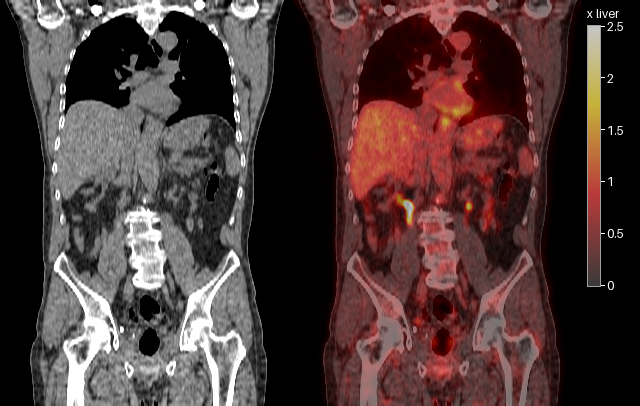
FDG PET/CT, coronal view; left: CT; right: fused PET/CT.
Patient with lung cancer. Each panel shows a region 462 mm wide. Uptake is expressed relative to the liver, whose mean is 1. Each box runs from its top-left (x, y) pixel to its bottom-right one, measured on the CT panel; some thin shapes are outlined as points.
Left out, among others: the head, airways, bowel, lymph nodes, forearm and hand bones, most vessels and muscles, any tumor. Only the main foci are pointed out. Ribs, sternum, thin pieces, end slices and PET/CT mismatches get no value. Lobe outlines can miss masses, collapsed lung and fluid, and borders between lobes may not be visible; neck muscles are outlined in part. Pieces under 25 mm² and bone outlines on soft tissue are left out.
The plane lies in the middle of the trunk.
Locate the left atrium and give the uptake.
At (133, 81) to (172, 111); about 0.8 x liver.
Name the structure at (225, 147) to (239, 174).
Spleen, about 0.6 x liver.
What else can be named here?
Left humerus: (231, 0) to (257, 18); about 0.1 x liver
Left iliac vein: (166, 275) to (172, 293)
Left gluteus medius: (227, 269) to (248, 327); about 0.3 x liver
Middle lobe of the right lung: (100, 84) to (118, 90)
Right gluteus minimus: (64, 281) to (81, 333); about 0.3 x liver
Left clavicle: (195, 0) to (203, 8)
IVC: (120, 106) to (142, 183) and (120, 191) to (125, 205); about 0.7 x liver
Right iliopsoas muscle: (75, 222) to (125, 299); about 0.3 x liver
Sacrum: (135, 281) to (159, 289)
Right clavicle: (92, 6) to (101, 15)
Lower lobe of the right lung: (65, 87) to (129, 111); about 0.3 x liver
Vertebrae (parts of 7 levels): (143, 0) to (156, 5) and (138, 3) to (159, 18) and (142, 19) to (157, 33) and (136, 209) to (147, 214) and (127, 219) to (151, 236) and (130, 237) to (161, 258) and (135, 256) to (164, 280); about 0.6 x liver
Right iliac vein: (123, 278) to (131, 296)
Right gluteus medius: (42, 275) to (66, 336); about 0.3 x liver
Right ribs: outline (129, 6) (134, 6) (135, 11) (121, 11) (120, 15) (116, 15) (115, 18) (109, 18) (108, 21) (102, 21) (105, 16) (109, 15) (109, 12) (115, 12) (116, 9) (128, 9) and (82, 31) to (89, 40) and (70, 50) to (74, 58) and (64, 66) to (69, 74) and (60, 84) to (65, 93) and (60, 100) to (64, 111) and (59, 119) to (63, 130) and (55, 137) to (58, 149) and (53, 162) to (55, 174) and (56, 191) to (58, 199)
Left adrenal: (162, 156) to (169, 171)
Left ribs: (162, 3) to (192, 15) and (209, 25) to (216, 33) and (223, 44) to (227, 49) and (229, 59) to (232, 65) and (230, 75) to (235, 83) and (233, 94) to (238, 105) and (234, 112) to (239, 121) and (236, 131) to (240, 143) and (241, 156) to (244, 165) and (237, 187) to (241, 199)
Portal or splenic vein: (169, 156) to (178, 161)
Lower lobe of the left lung: (167, 84) to (235, 127); about 0.3 x liver
Upper lobe of the left lung: (159, 12) to (229, 93); about 0.2 x liver
Right femur: (64, 325) to (109, 405); about 0.2 x liver
Left iliac bone and acetabulum: outline (231, 250) (237, 256) (238, 264) (234, 271) (231, 271) (221, 281) (216, 293) (213, 294) (209, 309) (211, 327) (199, 327) (192, 334) (196, 349) (180, 349) (179, 340) (187, 314) (189, 297) (195, 293) (195, 290) (205, 287) (206, 284) (213, 281) (223, 271); about 0.3 x liver
Right ischiopubic ramus and ischium: (125, 362) to (132, 377)
Right iliac bone and acetabulum: outline (61, 253) (66, 256) (69, 271) (76, 280) (80, 281) (81, 284) (85, 284) (89, 290) (95, 290) (95, 293) (103, 297) (109, 306) (115, 333) (118, 337) (117, 349) (114, 349) (112, 336) (104, 333) (100, 327) (86, 327) (84, 324) (86, 315) (75, 290) (54, 268) (56, 259) (59, 258); about 0.4 x liver
Left iliopsoas muscle: outline (163, 215) (169, 215) (172, 224) (185, 237) (191, 253) (195, 275) (199, 275) (204, 269) (215, 269) (218, 262) (223, 262) (223, 268) (217, 277) (209, 280) (205, 286) (202, 286) (201, 289) (196, 289) (195, 293) (190, 293) (189, 296) (184, 293) (181, 284) (170, 268) (162, 239) (161, 219); about 0.2 x liver
Left ischiopubic ramus and ischium: (165, 362) to (175, 374)
Aorta: (136, 122) to (162, 193) and (159, 31) to (178, 49); about 0.7 x liver
Upper lobe of the right lung: (66, 16) to (148, 93); about 0.2 x liver
Pancreas: (172, 156) to (208, 174); about 0.6 x liver
Left femur: (190, 325) to (245, 405); about 0.2 x liver
Pulmonary artery: (122, 72) to (146, 86) and (162, 62) to (178, 71); about 0.6 x liver
Left gluteus minimus: (212, 281) to (228, 333); about 0.2 x liver
Right humerus: (37, 0) to (64, 27); about 0.2 x liver
Liver: (57, 100) to (126, 199) and (136, 131) to (139, 143); mean uptake on this slice 1.0 times the whole liver's mean
Stomach with its contents: (163, 116) to (208, 149); about 0.8 x liver
There is also increased uptake at (110, 200) to (119, 218) (peak above the display maximum of 2.5 x liver), outside the named organs.